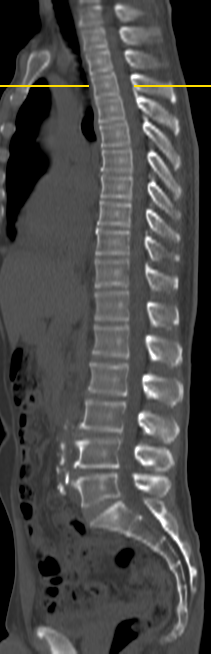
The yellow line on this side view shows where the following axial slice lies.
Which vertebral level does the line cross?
The slice is at T4.
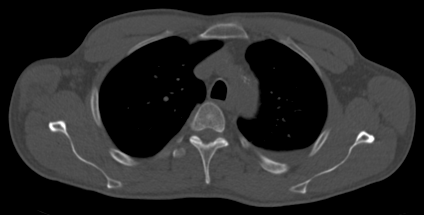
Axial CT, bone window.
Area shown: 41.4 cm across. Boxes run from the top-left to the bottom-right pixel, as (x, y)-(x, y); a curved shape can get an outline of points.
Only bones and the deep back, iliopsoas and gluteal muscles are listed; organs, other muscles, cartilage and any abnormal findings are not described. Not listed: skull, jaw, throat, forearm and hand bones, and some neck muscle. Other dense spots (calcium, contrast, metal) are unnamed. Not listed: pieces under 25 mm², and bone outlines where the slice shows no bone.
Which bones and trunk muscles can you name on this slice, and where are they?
Anatomy:
- T4: (191, 102)-(224, 132) and outline (219, 138) (225, 139) (228, 144) (214, 150) (208, 162) (210, 180) (206, 183) (202, 156) (189, 139) (199, 139) (208, 144)
- Part of T5: (174, 148)-(184, 155)
- Left rib 2: (283, 39)-(321, 77)
- Left rib 3: (309, 130)-(328, 155)
- Left rib 4: (260, 155)-(287, 172) and (241, 137)-(249, 147)
- Right rib 2: (128, 31)-(168, 54)
- Right rib 3: (91, 88)-(101, 126)
- Right rib 4: (109, 148)-(136, 164)
- Right rib 5: (159, 138)-(180, 157)
- Sternum: (200, 21)-(246, 38)
- Left scapula: outline (362, 130) (373, 136) (371, 143) (354, 146) (342, 163) (314, 177) (307, 184) (305, 192) (289, 190) (291, 186) (343, 160)
- Right scapula: outline (57, 120) (64, 121) (75, 151) (107, 176) (119, 181) (121, 184) (119, 186) (108, 187) (103, 173) (79, 159) (64, 134) (50, 130) (49, 123)
- Left paraspinal muscles: (212, 150)-(245, 180)
- Right paraspinal muscles: (171, 148)-(201, 180)